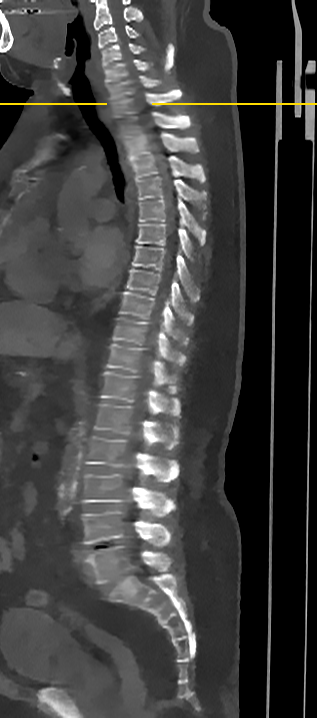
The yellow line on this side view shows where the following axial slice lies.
The slice is at C7.
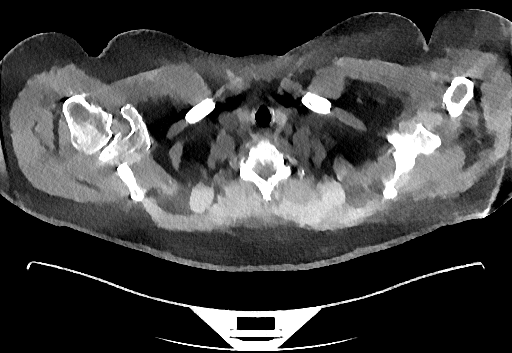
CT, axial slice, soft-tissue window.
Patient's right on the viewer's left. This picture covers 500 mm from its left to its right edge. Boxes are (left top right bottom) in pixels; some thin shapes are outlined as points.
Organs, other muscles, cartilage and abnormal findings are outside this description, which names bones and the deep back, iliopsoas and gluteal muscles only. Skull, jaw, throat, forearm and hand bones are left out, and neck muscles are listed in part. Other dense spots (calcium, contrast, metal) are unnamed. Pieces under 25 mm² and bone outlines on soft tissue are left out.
| Structure | Location |
|---|---|
| C7 vertebra | (232 143 287 193) |
| part of T1 | (284 167 304 180) |
| left clavicle | (299 91 329 113) |
| right clavicle | (187 97 220 122) |
| left humerus | (445 74 473 116) |
| right humerus | (61 94 112 154) |
| left scapula | (384 124 440 200) |
| right scapula | outline 127,106 140,118 149,143 131,158 132,173 145,194 143,203 133,199 129,186 116,171 118,166 115,163 101,163 93,156 113,134 120,134 123,138 129,136 132,124 123,113 |
| left deep back muscles (part) | (274 179 305 214) |
| right deep back muscles (part) | (224 181 259 212) |